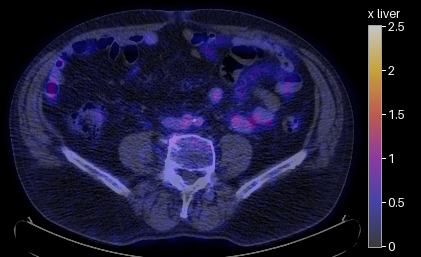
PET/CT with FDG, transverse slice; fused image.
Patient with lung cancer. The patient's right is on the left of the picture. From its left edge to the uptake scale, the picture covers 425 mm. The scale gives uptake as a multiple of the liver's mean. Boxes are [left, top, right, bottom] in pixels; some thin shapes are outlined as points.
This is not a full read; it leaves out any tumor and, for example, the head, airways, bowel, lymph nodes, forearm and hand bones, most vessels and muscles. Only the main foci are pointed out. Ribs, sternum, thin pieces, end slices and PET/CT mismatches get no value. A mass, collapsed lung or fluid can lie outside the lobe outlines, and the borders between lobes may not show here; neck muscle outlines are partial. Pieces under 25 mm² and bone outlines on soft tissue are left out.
Lower abdomen, at the iliac crests.
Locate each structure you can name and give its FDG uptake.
Outlined structures:
- Left common iliac artery: [193, 117, 202, 126]
- Right common iliac artery: [182, 114, 192, 124]
- Left deep back muscles: [192, 189, 234, 228]; mean uptake 0.2 times the liver's
- Right deep back muscles: [131, 184, 179, 228]; mean uptake 0.2 times the liver's
- Left psoas: [221, 135, 249, 173]; mean uptake 0.2 times the liver's
- Right psoas: [120, 133, 153, 170]; mean uptake 0.2 times the liver's
- Left ilium: outline 299,152 305,155 293,168 263,182 245,197 236,194 246,183; mean uptake 0.3 times the liver's
- Right ilium: outline 66,151 74,153 116,179 126,190 122,193 116,192 70,161 65,155
- Vertebra: [158, 134, 216, 217]; mean uptake 0.5 times the liver's